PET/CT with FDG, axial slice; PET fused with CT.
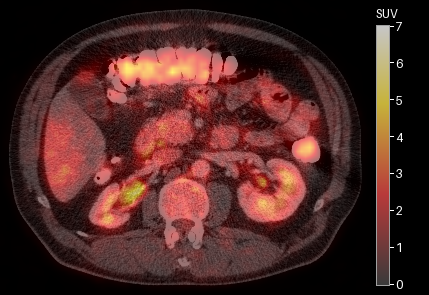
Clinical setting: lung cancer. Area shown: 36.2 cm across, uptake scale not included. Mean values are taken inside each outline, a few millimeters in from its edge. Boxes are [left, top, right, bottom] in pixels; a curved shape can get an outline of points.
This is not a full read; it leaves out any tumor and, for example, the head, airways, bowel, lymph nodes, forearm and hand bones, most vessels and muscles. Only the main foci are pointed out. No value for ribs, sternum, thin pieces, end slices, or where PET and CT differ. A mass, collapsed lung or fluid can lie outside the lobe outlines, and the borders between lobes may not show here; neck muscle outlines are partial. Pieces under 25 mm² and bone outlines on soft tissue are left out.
Abdominal level.
| Structure | Location | Uptake |
|---|---|---|
| gallbladder | [69, 73, 109, 119] | SUVmean 1.0 |
| left kidney | [237, 159, 305, 221] | SUVmean 2.9 |
| right kidney | [89, 184, 129, 227] | SUVmean 2.7 |
| liver | [44, 87, 106, 201] | SUVmean 1.8 |
| pancreas | [146, 108, 191, 143] | SUVmean 2.5 |
| aorta | [192, 159, 209, 176] | SUVmean 2.1 |
| inferior vena cava | [153, 148, 180, 163] | SUVmean 2.3 |
| left deep back muscles | [193, 237, 274, 273] | SUVmean 0.6 |
| right deep back muscles | [93, 237, 177, 273] | SUVmean 0.7 |
| left psoas | [207, 184, 228, 223] | SUVmean 0.5 |
| right psoas | [143, 193, 156, 224] | SUVmean 0.7 |
| vertebrae (parts of two levels) | [160, 179, 208, 247] and [172, 233, 177, 241] and [189, 233, 194, 241] and [179, 258, 187, 265] | SUVmean 2.4 |
| right ribs | [38, 196, 49, 207] and [78, 231, 86, 236] | - |
| left rib | [314, 200, 322, 210] | - |
Increased uptake in or close to the left kidney lies at [287, 176, 289, 185]; peak SUV 4.1 in this picture. Increased uptake in or close to the right kidney lies at [124, 183, 143, 202]; peak SUV 5.7 in this picture.
There is also increased uptake at [123, 63, 141, 75], [142, 63, 152, 74] and [169, 67, 187, 74] (highest among them: peak SUV 5.1 in this picture), outside the named organs.